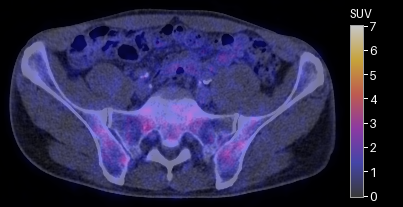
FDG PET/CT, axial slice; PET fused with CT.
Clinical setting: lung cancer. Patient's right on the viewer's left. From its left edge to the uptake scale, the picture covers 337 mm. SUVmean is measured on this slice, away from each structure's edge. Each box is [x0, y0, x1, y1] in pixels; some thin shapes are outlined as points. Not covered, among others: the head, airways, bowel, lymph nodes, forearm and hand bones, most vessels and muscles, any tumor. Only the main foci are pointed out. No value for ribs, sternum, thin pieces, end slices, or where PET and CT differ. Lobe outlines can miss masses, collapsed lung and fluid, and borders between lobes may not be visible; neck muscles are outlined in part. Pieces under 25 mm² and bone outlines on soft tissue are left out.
Pelvis.
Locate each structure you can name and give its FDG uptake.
The left iliac artery is at [201, 72, 213, 83]. Right iliac artery at [134, 69, 148, 78]. The left iliac vein is at [195, 87, 211, 103]. Right iliac vein: [134, 81, 148, 97]. Left deep back muscles, [175, 164, 209, 189], SUVmean 0.6. Right deep back muscles, [130, 162, 163, 188], SUVmean 0.6. Left gluteus maximus [243, 153, 290, 180]: SUVmean 0.5. Right gluteus maximus, [46, 141, 97, 177], SUVmean 0.5. Left gluteus medius outline 321,87 325,92 322,108 308,131 271,154 262,157 250,155 254,142 269,125: SUVmean 0.6. Right gluteus medius, outline 21,81 36,85 58,109 77,122 91,136 94,149 84,154 41,128 24,106, SUVmean 0.5. The left iliopsoas is at [210, 65, 296, 112], SUVmean 0.6. Right iliopsoas, [50, 61, 131, 106], SUVmean 0.7. Left ilium, outline 303,52 310,52 319,59 322,83 263,125 246,147 236,180 218,189 215,186 215,153 235,134 241,115 266,115 286,100 294,89, SUVmean 1.4. The right ilium is at outline 37,41 45,45 49,68 60,89 75,104 90,110 109,109 106,128 128,156 120,185 104,175 97,144 86,124 62,101 24,74 21,68 24,50, SUVmean 1.4. Sacrum, [107, 95, 237, 160] and outline 154,149 167,161 176,159 183,149 188,150 189,158 172,166 169,172 171,177 167,178 165,165 159,161 146,160 150,150, SUVmean 1.6.